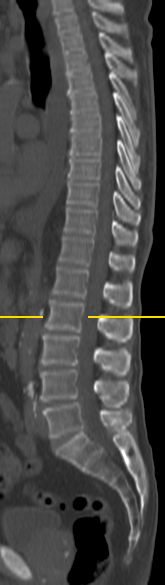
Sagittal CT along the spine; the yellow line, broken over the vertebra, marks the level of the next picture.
Level: L2.
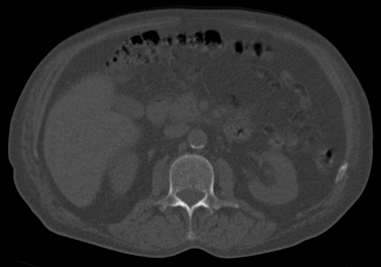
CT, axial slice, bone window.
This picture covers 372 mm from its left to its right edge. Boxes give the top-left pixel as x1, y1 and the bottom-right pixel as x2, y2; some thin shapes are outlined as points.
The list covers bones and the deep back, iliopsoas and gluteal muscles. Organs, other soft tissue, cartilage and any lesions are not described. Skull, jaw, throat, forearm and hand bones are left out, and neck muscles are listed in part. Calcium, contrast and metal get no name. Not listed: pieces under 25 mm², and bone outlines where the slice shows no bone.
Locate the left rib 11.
At x1=335 y1=163 x2=347 y2=180.
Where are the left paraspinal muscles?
At x1=198 y1=209 x2=270 y2=247.
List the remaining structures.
Right paraspinal muscles: x1=118 y1=211 x2=185 y2=245
Right psoas muscle: x1=152 y1=161 x2=163 y2=191
Left psoas muscle: x1=215 y1=160 x2=231 y2=194
L2: outline 186,154 200,155 208,160 213,169 214,196 237,207 200,205 191,212 190,222 189,214 180,205 161,208 163,205 158,201 165,198 171,188 169,171 172,163 and x1=187 y1=226 x2=194 y2=237